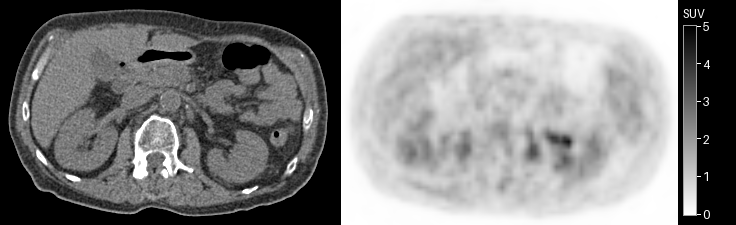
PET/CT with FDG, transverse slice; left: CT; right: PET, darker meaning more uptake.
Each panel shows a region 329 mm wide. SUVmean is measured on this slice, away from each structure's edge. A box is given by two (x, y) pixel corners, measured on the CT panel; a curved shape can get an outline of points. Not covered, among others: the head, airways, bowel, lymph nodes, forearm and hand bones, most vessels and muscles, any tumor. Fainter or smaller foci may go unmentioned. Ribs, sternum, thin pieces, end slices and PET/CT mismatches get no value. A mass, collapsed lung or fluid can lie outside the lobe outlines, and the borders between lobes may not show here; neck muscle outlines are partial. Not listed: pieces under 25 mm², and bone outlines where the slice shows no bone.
The slice passes through the abdomen.
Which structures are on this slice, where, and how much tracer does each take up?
[{"structure": "gallbladder", "location": "(91, 48)-(116, 80)", "uptake": "SUVmean 1.4"}, {"structure": "left kidney", "location": "(208, 129)-(267, 181)", "uptake": "SUVmean 2.0"}, {"structure": "right kidney", "location": "(54, 108)-(116, 170)", "uptake": "SUVmean 2.0"}, {"structure": "liver", "location": "(31, 26)-(149, 147) and (153, 34)-(195, 47)", "uptake": "SUVmean 1.4"}, {"structure": "pancreas", "location": "(136, 65)-(185, 85)", "uptake": "SUVmean 1.3"}, {"structure": "stomach", "location": "(136, 46)-(195, 65)", "uptake": "SUVmean 0.5"}, {"structure": "aorta", "location": "(160, 89)-(179, 110)", "uptake": "SUVmean 1.3"}, {"structure": "inferior vena cava", "location": "(123, 86)-(152, 107)", "uptake": "SUVmean 1.3"}, {"structure": "left deep back muscles", "location": "(162, 172)-(222, 204)", "uptake": "SUVmean 1.1"}, {"structure": "right deep back muscles", "location": "(86, 172)-(149, 202)", "uptake": "SUVmean 1.2"}, {"structure": "left psoas", "location": "(183, 129)-(198, 164)", "uptake": "SUVmean 3.0"}, {"structure": "right psoas", "location": "(117, 131)-(130, 160)", "uptake": "SUVmean 2.7"}, {"structure": "vertebrae (parts of two levels)", "location": "(133, 115)-(192, 176) and (139, 169)-(145, 177) and (162, 171)-(167, 176)", "uptake": "SUVmean 1.7"}, {"structure": "right ribs", "location": "(23, 101)-(28, 119) and (37, 149)-(45, 164) and (66, 174)-(79, 181)"}, {"structure": "left ribs", "location": "(303, 111)-(312, 128) and (287, 157)-(296, 171) and (242, 185)-(258, 195)"}]
Increased uptake in or close to the left kidney lies at (222, 139)-(228, 144); peak SUV 4.6 in this picture.